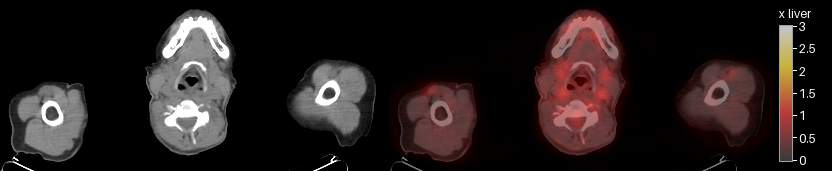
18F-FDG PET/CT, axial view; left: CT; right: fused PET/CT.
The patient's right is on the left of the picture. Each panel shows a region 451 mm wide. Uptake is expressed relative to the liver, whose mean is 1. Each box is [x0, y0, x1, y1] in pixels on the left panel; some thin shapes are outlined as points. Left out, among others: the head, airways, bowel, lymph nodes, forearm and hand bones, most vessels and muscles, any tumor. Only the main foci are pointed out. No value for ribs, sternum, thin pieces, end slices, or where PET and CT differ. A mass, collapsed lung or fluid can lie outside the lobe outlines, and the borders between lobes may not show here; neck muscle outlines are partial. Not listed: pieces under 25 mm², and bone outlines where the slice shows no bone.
Level of the middle cervical spine.
Anatomy and uptake:
- Left deep back muscles (part): [197, 130, 205, 139]
- Left humerus: [316, 81, 340, 104]; mean uptake 0.2 times the liver's
- Right humerus: [41, 101, 62, 125]; mean uptake 0.3 times the liver's
- Cervical vertebrae (parts of two levels): [182, 101, 192, 105] and [165, 104, 208, 130]